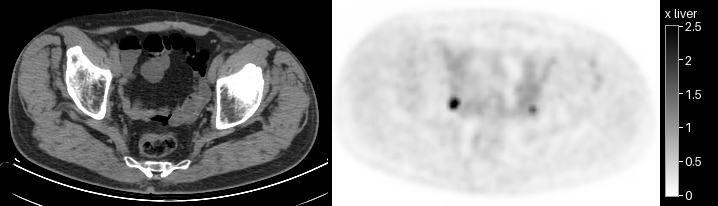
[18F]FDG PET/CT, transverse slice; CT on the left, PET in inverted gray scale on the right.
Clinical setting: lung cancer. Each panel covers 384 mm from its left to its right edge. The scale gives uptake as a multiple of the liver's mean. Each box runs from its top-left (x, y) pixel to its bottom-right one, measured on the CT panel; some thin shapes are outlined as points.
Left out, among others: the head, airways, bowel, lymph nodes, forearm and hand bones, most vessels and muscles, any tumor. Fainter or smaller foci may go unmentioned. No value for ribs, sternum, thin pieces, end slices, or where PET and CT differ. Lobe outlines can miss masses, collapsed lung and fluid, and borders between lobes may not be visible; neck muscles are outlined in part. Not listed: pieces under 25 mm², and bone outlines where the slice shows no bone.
Pelvis.
Structures:
- Left external iliac artery: (213, 56) to (222, 67)
- Right external iliac artery: (110, 49) to (118, 59)
- Left external iliac vein: (208, 65) to (216, 82)
- Right external iliac vein: (114, 59) to (121, 76)
- Left gluteus maximus: (187, 130) to (294, 179); mean uptake 0.2 times the liver's
- Right gluteus maximus: (33, 115) to (125, 178); mean uptake 0.3 times the liver's
- Left gluteus medius: (263, 75) to (304, 131); mean uptake 0.3 times the liver's
- Right gluteus medius: (19, 52) to (58, 117); mean uptake 0.4 times the liver's
- Left gluteus minimus: outline (275, 68) (282, 72) (278, 91) (268, 108) (255, 117) (255, 111) (269, 88); mean uptake 0.3 times the liver's
- Right gluteus minimus: outline (52, 46) (59, 50) (58, 67) (74, 106) (63, 100) (50, 77) (48, 54); mean uptake 0.3 times the liver's
- Left iliopsoas: (219, 44) to (266, 75); mean uptake 0.3 times the liver's
- Right iliopsoas: (65, 32) to (111, 70); mean uptake 0.4 times the liver's
- Left ilium and acetabulum: (217, 64) to (263, 128); mean uptake 0.3 times the liver's
- Right ilium: (66, 47) to (111, 119); mean uptake 0.4 times the liver's
- Sacrum: (125, 157) to (189, 176); mean uptake 0.3 times the liver's
There is increased uptake outside the named organs at (119, 99) to (125, 107) (peak over 2.5 x liver, where the scale ends).